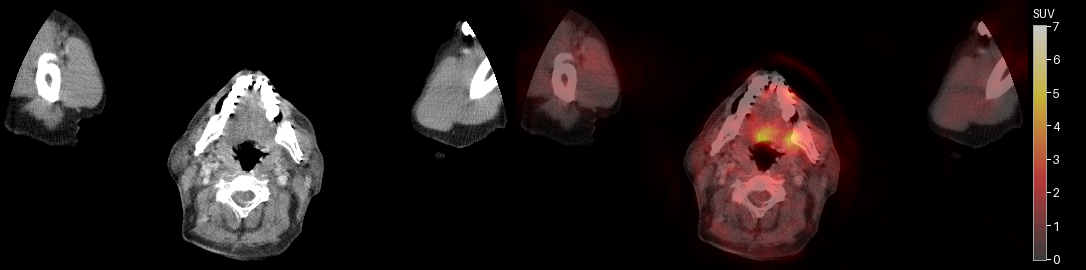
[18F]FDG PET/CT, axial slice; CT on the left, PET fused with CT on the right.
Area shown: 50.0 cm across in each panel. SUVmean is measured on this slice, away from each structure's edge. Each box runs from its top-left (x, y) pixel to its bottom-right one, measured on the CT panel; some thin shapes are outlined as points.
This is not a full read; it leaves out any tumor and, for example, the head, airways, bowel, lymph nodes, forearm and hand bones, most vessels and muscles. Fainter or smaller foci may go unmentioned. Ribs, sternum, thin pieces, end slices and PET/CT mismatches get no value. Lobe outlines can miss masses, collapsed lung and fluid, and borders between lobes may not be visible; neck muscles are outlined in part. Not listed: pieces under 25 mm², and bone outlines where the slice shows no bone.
Level of the upper cervical spine.
On this slice:
- Right humerus: (37, 55) to (60, 101); SUVmean about 0.9
- Cervical vertebra: (217, 176) to (268, 218); SUVmean about 1.7
A focus of increased uptake lies at the level of the upper neck, over 4 cm in front of the spine, near the midline, at (238, 126) to (262, 143); peak SUV 5.1 in this picture. Focal uptake at the level of the upper neck, left of the midline, in front of the spine, at (266, 130) to (287, 150): peak SUV 4.7 in this picture.